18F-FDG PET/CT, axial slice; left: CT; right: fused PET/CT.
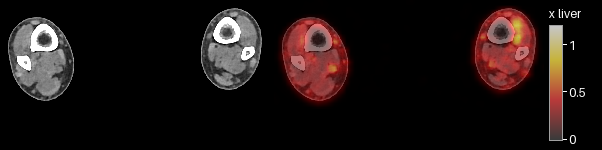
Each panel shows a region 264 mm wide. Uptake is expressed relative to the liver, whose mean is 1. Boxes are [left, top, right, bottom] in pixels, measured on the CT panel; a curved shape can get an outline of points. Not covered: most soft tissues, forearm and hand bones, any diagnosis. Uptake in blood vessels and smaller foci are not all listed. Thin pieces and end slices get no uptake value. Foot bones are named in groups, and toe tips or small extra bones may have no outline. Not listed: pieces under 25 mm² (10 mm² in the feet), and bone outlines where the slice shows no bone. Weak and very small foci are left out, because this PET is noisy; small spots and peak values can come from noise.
Lower legs.
The left fibula is at [242, 47, 255, 60]. Right fibula at [18, 54, 30, 70]. The left tibia is at [213, 16, 241, 44], mean uptake 0.1 times the liver's. The right tibia is at [30, 24, 58, 52], mean uptake 0.1 times the liver's.